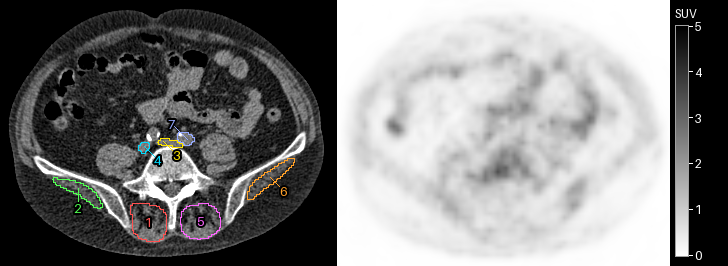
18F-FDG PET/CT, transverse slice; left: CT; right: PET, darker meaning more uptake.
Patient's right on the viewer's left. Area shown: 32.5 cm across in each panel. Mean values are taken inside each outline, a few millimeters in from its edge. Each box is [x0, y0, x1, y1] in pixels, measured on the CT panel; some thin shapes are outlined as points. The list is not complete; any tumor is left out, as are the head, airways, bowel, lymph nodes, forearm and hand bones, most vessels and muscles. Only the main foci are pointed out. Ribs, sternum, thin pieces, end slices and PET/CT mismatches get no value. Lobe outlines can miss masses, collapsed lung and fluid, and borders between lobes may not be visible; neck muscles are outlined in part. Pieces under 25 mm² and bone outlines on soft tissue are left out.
Lower abdomen, at the iliac crests.
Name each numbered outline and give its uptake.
1: right deep back muscles, SUVmean 0.7
2: right gluteus medius, SUVmean 0.8
3: left common iliac vein
4: right common iliac vein
5: left deep back muscles, SUVmean 0.7
6: left gluteus medius, SUVmean 0.6
7: left iliac artery
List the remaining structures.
Right common iliac artery: [146, 128, 159, 141]
Left psoas: [200, 134, 232, 170]; SUVmean 1.1
Right psoas: [98, 145, 134, 174]; SUVmean 1.1
Left ilium: outline 303,131 305,145 302,150 257,174 246,186 242,205 227,224 224,212 235,180 282,154; SUVmean 1.4
Right ilium: outline 33,155 114,189 128,215 129,227 124,227 109,213 94,188 79,179 44,173 33,161; SUVmean 1.2
Vertebra: outline 167,146 185,152 197,170 212,180 212,184 195,188 177,203 172,228 169,228 170,211 165,201 149,194 141,198 137,191 124,185 140,177 150,157; SUVmean 2.2